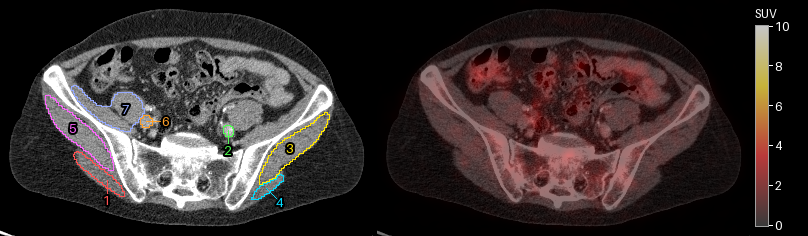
PET/CT with FDG, axial slice; left: CT; right: fused PET/CT.
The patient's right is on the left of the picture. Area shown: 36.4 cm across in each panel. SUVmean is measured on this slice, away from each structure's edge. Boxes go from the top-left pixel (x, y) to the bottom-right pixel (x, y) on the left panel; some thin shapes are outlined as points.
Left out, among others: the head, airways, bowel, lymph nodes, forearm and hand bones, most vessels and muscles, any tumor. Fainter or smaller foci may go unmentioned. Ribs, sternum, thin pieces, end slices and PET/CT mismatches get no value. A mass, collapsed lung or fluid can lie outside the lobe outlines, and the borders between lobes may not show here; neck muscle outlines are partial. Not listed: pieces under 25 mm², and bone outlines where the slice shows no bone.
Pelvis.
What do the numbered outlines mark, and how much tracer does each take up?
1: right gluteus maximus, mean SUV 0.6
2: left iliac vein
3: left gluteus medius, mean SUV 0.7
4: left gluteus maximus
5: right gluteus medius, mean SUV 0.8
6: right iliac vein
7: right iliopsoas muscle, mean SUV 0.9
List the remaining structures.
Left iliac artery: (223, 105) to (233, 110)
Right iliac artery: (145, 105) to (152, 110)
Left paraspinal muscles: (191, 203) to (206, 207)
Right paraspinal muscles: (151, 194) to (175, 205)
Right gluteus minimus: (56, 98) to (72, 111)
Left iliopsoas muscle: (228, 94) to (309, 142); mean SUV 0.9
Left iliac bone: outline (319, 85) (326, 86) (332, 95) (329, 107) (274, 142) (262, 158) (246, 198) (238, 207) (228, 208) (225, 199) (239, 173) (243, 152) (292, 125) (304, 113); mean SUV 1.2
Right iliac bone: outline (53, 65) (59, 66) (70, 91) (86, 111) (103, 125) (129, 137) (133, 165) (139, 172) (144, 191) (141, 192) (141, 201) (133, 199) (123, 185) (105, 135) (90, 119) (63, 102) (43, 79) (43, 74); mean SUV 1.3
Sacrum: (133, 140) to (241, 207); mean SUV 1.4
Vertebra: (180, 132) to (196, 136)